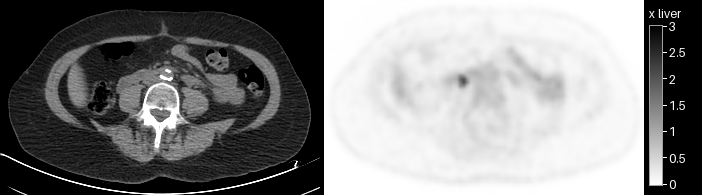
FDG PET/CT, axial view; left: CT; right: PET, darker meaning more uptake.
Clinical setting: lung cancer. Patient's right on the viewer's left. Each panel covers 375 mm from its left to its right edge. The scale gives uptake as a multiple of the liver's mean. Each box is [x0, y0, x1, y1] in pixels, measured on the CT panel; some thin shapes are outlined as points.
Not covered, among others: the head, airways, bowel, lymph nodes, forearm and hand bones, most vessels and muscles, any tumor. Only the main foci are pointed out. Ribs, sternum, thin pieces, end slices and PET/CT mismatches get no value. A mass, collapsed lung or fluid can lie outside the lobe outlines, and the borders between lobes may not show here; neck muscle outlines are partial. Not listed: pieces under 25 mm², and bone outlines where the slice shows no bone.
Abdominal level.
On this slice:
- Liver: [68, 64, 85, 106]; here 0.8 times the whole liver's mean
- Inferior vena cava: [145, 77, 156, 83]
- Left deep back muscles: [163, 128, 211, 159]; mean uptake 0.3 times the liver's
- Right deep back muscles: [112, 128, 153, 160]; mean uptake 0.3 times the liver's
- Left psoas: [183, 88, 206, 116]; mean uptake 0.3 times the liver's
- Right psoas: [119, 84, 140, 112]; mean uptake 0.4 times the liver's
- Vertebra: [134, 83, 186, 146]; mean uptake 0.6 times the liver's